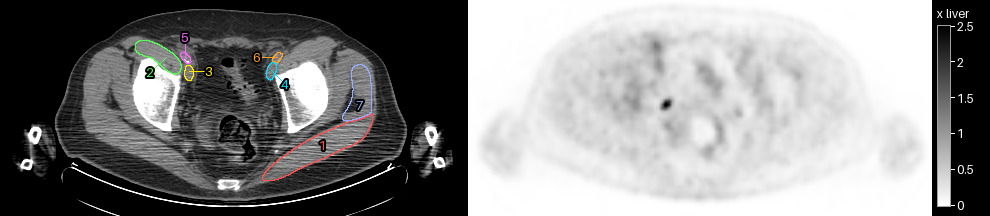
18F-FDG PET/CT, transverse slice; CT on the left, PET in inverted gray scale on the right.
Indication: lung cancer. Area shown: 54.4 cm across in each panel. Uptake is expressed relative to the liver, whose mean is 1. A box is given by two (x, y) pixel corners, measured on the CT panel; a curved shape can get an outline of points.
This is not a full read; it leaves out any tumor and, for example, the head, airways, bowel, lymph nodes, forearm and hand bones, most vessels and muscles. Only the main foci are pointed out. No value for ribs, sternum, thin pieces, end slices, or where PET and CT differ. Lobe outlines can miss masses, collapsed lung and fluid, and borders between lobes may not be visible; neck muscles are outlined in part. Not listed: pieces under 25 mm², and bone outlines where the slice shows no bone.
Pelvic level.
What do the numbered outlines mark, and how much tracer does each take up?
1: left gluteus maximus, about 0.3 x liver
2: right iliopsoas muscle, about 0.5 x liver
3: right external iliac or femoral vein
4: left external iliac or femoral vein
5: right external iliac artery
6: left external iliac or femoral artery
7: left gluteus medius, about 0.3 x liver
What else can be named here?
Right gluteus maximus: outline (87, 109) (104, 119) (119, 121) (170, 149) (192, 167) (206, 181) (206, 185) (198, 186) (99, 139) (87, 127); about 0.4 x liver
Right gluteus medius: (83, 58)-(114, 118); about 0.4 x liver
Left gluteus minimus: (325, 62)-(347, 117); about 0.4 x liver
Right gluteus minimus: (112, 61)-(140, 117); about 0.4 x liver
Left iliopsoas muscle: (279, 40)-(330, 69); about 0.3 x liver
Left iliac bone and acetabulum: (276, 63)-(327, 132); about 0.4 x liver
Right iliac bone and acetabulum: (134, 58)-(179, 130); about 0.7 x liver
Coccyx or lowest sacrum: (211, 179)-(245, 189)
Further areas of uptake in the abdomen or pelvis: (196, 102)-(201, 107); peak above the display maximum of 2.5 x liver.